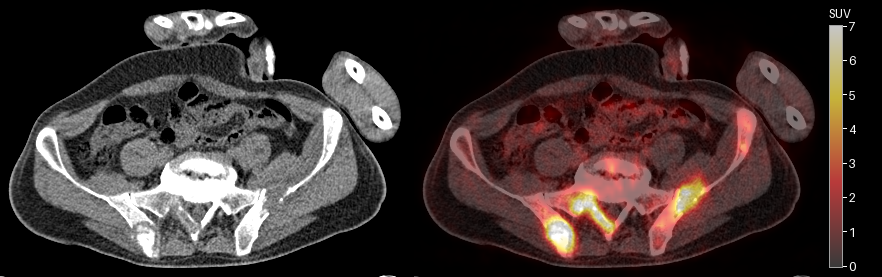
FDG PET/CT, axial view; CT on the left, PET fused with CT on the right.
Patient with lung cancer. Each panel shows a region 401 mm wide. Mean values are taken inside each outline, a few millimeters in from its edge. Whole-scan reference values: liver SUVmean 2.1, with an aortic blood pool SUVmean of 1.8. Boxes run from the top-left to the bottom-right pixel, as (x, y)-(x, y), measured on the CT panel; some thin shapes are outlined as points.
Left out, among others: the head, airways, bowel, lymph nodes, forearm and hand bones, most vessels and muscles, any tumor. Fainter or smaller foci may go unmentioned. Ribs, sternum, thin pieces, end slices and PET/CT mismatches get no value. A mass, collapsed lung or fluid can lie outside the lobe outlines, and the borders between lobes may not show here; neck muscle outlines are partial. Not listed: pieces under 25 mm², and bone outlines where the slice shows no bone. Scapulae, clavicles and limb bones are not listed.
The slice passes through the pelvis.
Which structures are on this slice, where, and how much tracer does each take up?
[{"structure": "left iliac artery", "location": "(228, 147)-(236, 156)"}, {"structure": "right iliac artery", "location": "(160, 144)-(168, 151)"}, {"structure": "left iliac vein", "location": "(211, 152)-(231, 163)"}, {"structure": "right iliac vein", "location": "(155, 152)-(168, 166)"}, {"structure": "left paraspinal muscles", "location": "(202, 224)-(231, 253)", "uptake": "mean SUV 0.7"}, {"structure": "right paraspinal muscles", "location": "(162, 223)-(190, 254)", "uptake": "mean SUV 0.7"}, {"structure": "left gluteus maximus", "location": "outline (306, 218) (310, 220) (294, 233) (267, 245) (260, 243) (266, 235) (281, 231)"}, {"structure": "right gluteus maximus", "location": "outline (83, 221) (91, 221) (119, 232) (133, 241) (134, 248) (129, 250) (89, 230)", "uptake": "mean SUV 0.5"}, {"structure": "left gluteus medius", "location": "outline (343, 140) (347, 140) (354, 161) (354, 180) (350, 190) (338, 199) (294, 217) (282, 227) (265, 230) (266, 221) (277, 207) (331, 165)", "uptake": "mean SUV 0.7"}, {"structure": "right gluteus medius", "location": "outline (37, 160) (77, 191) (121, 215) (127, 223) (127, 230) (109, 227) (41, 196) (34, 183)", "uptake": "mean SUV 0.6"}, {"structure": "left iliopsoas muscle", "location": "(234, 123)-(324, 183)", "uptake": "mean SUV 0.7"}, {"structure": "right psoas muscle", "location": "(122, 140)-(156, 174)", "uptake": "mean SUV 0.7"}, {"structure": "right iliacus muscle", "location": "(86, 172)-(133, 193)", "uptake": "mean SUV 0.7"}, {"structure": "left pelvic bone", "location": "outline (323, 107) (330, 107) (341, 115) (341, 130) (333, 153) (316, 173) (286, 194) (278, 206) (268, 207) (268, 214) (257, 228) (250, 251) (237, 254) (235, 229) (263, 189) (276, 197) (305, 177) (322, 156) (325, 139)", "uptake": "mean SUV 2.3 away from the focus"}, {"structure": "right pelvic bone", "location": "outline (46, 126) (54, 127) (60, 159) (77, 181) (103, 194) (127, 192) (131, 203) (153, 221) (156, 256) (145, 253) (134, 228) (114, 206) (75, 185) (45, 159) (37, 148) (37, 137)", "uptake": "mean SUV 1.5 away from the focus"}, {"structure": "sacrum", "location": "outline (168, 169) (194, 180) (231, 177) (235, 187) (259, 191) (259, 194) (256, 202) (243, 206) (236, 213) (228, 214) (217, 206) (194, 239) (191, 234) (202, 227) (202, 220) (214, 203) (211, 200) (191, 202) (182, 196) (177, 198) (182, 210) (196, 225) (184, 213) (179, 214) (182, 219) (178, 217) (180, 211) (176, 206) (171, 206) (164, 216) (158, 216) (132, 202) (132, 192) (150, 191) (159, 186)", "uptake": "mean SUV 1.4 away from the focus"}, {"structure": "vertebra", "location": "(185, 160)-(221, 173)"}]
There is a focus of increased uptake at the edge of the sacrum (peak above the display maximum of SUV 7), at (156, 191)-(200, 231). Focal uptake at the edge of the right pelvic bone, at (130, 216)-(160, 251): peak above the display maximum of SUV 7. A focus of increased uptake lies at the edge of the left pelvic bone, at (258, 181)-(290, 216); peak above the display maximum of SUV 7.